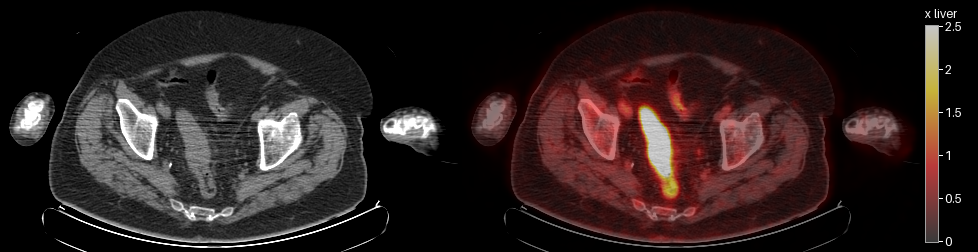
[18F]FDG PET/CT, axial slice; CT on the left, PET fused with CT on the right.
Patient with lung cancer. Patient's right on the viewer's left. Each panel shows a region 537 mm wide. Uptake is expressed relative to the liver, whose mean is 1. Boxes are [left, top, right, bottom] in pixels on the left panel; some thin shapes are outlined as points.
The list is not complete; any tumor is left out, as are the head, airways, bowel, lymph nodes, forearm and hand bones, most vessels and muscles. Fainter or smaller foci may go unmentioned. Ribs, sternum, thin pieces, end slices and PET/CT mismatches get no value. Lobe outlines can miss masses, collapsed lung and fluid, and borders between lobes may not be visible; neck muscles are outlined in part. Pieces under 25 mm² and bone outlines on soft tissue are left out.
The slice passes through the pelvis.
Structures:
- Left external iliac artery: [260, 106, 267, 114]
- Right external iliac artery: [157, 102, 162, 109]
- Left external iliac vein: [251, 110, 262, 121]
- Right external iliac vein: [160, 106, 170, 118]
- Left gluteus maximus: outline 330,173 332,175 326,181 293,200 250,216 237,215 248,202 280,184 309,175; about 0.3 x liver
- Right gluteus maximus: outline 84,156 111,162 123,168 157,191 166,201 168,210 159,210 144,201 121,194 95,178 85,168; about 0.4 x liver
- Left gluteus medius: [283, 121, 342, 177]; about 0.3 x liver
- Right gluteus medius: [76, 103, 116, 159]; about 0.4 x liver
- Left gluteus minimus: outline 312,116 321,119 315,143 299,158 284,166 283,163 303,142; about 0.3 x liver
- Right gluteus minimus: outline 103,97 110,103 113,122 131,152 123,149 104,127 99,104; about 0.4 x liver
- Left iliopsoas muscle: [269, 98, 309, 118]; about 0.3 x liver
- Right iliopsoas muscle: outline 119,85 125,86 152,107 154,113 144,114 131,102 119,97 116,93; about 0.6 x liver
- Left iliac bone and acetabulum: [258, 113, 300, 170]; about 0.4 x liver
- Right iliac bone: [116, 99, 156, 159]; about 0.7 x liver
- Sacrum: outline 171,200 181,203 183,210 200,207 220,213 230,207 232,211 229,215 218,215 211,220 200,214 190,219 183,210 173,208
Further areas of uptake in the abdomen or pelvis: [178, 108, 208, 177]; peak above the display maximum of 2.5 x liver.